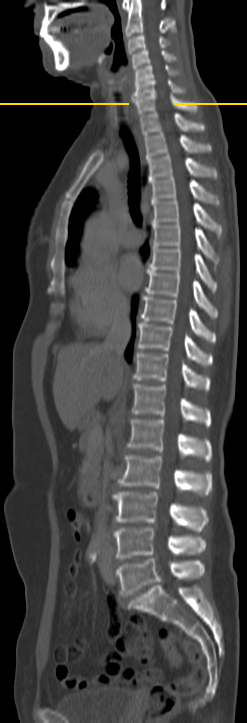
The yellow line on this side view shows where the following axial slice lies.
The line runs through the body of C7.
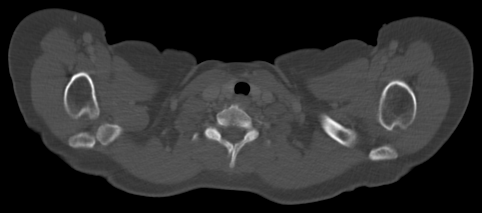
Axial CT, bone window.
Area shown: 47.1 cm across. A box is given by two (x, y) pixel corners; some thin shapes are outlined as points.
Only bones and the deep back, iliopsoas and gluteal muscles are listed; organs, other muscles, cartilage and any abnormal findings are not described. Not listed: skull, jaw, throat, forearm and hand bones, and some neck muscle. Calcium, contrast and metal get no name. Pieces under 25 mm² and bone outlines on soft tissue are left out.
On this slice:
- C7 vertebra: outline (232, 104) (251, 118) (268, 124) (265, 128) (264, 124) (251, 121) (257, 135) (237, 150) (233, 166) (232, 152) (205, 134) (210, 123) (217, 121) (217, 113)
- Left clavicle: (320, 114)-(356, 145)
- Right clavicle: (98, 124)-(123, 144)
- Left humerus: (376, 79)-(416, 130)
- Right humerus: (63, 71)-(98, 120)
- Left scapula: (369, 144)-(396, 160)
- Right scapula: (70, 128)-(98, 148)
- Left deep back muscles: (238, 145)-(267, 169)
- Right deep back muscles: (195, 142)-(224, 165)